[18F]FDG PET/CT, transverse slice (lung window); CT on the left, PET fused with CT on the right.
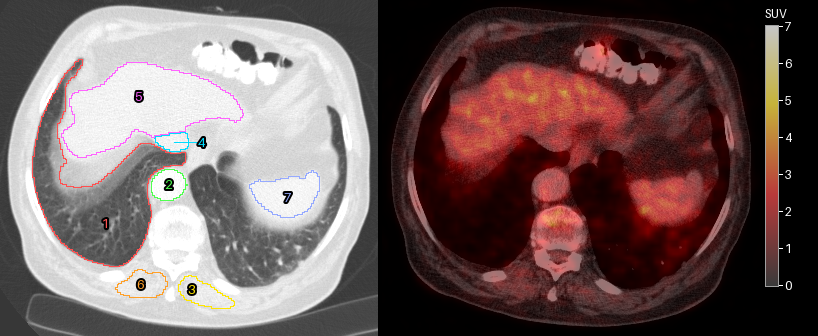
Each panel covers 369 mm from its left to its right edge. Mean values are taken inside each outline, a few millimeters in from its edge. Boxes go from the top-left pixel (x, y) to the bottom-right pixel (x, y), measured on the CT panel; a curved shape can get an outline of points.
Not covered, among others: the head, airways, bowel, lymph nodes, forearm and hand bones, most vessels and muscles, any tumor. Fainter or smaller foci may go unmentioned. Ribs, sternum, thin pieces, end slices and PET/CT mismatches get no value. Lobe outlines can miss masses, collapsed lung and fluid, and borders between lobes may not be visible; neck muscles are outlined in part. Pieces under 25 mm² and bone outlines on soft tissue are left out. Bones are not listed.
Lower chest and upper abdomen.
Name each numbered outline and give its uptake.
1: right lower lobe, SUVmean about 0.6, well below the liver
2: aorta, SUVmean about 1.9, below the liver
3: left deep back muscles, SUVmean about 0.8
4: inferior vena cava, SUVmean about 1.9, below the liver
5: liver, SUVmean about 2.6
6: right deep back muscles, SUVmean about 1.1
7: spleen, SUVmean about 2.3, similar to the liver
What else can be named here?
Left lower lobe: (189, 147) to (347, 286) and (328, 107) to (342, 135); SUVmean about 0.8, well below the liver
Left upper lobe: (331, 124) to (344, 148)